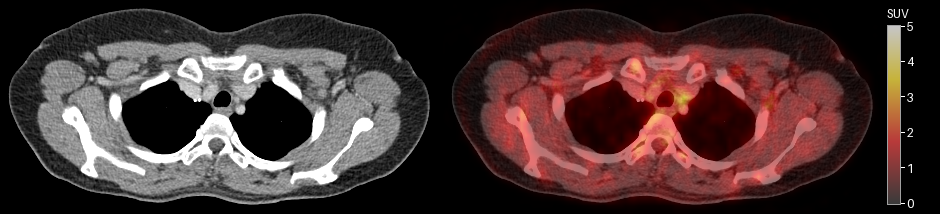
FDG PET/CT, axial slice; CT on the left, PET fused with CT on the right.
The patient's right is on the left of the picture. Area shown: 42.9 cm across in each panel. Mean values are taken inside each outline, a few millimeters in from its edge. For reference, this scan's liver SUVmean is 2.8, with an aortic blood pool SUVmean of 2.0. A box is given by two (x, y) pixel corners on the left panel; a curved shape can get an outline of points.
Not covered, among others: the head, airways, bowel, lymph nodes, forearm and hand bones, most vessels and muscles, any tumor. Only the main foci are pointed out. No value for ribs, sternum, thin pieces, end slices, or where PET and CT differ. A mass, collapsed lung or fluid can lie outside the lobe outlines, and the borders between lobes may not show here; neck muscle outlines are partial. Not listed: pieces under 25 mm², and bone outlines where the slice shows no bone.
The slice passes through the chest.
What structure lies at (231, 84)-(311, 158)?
Left upper lobe, SUVmean 0.6, well below the liver.
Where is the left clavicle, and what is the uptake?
At (243, 62)-(262, 82); SUVmean 1.6.
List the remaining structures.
Sternum: (200, 56)-(248, 69)
Vertebrae (parts of two levels): (201, 115)-(233, 135) and (183, 136)-(213, 163) and (223, 138)-(247, 166)
Left deep back muscles: (218, 159)-(248, 182); SUVmean 0.9
Left scapula: outline (361, 117) (368, 118) (372, 126) (360, 132) (335, 162) (332, 167) (334, 179) (323, 183) (311, 177) (292, 180) (294, 173) (314, 170) (333, 158) (347, 144) (355, 122); SUVmean 1.2
Left ribs: (274, 70)-(300, 98) and (311, 112)-(324, 141) and outline (234, 133) (240, 144) (253, 155) (272, 163) (288, 163) (287, 165) (269, 169) (258, 168) (249, 163) (244, 154) (232, 143) (231, 137)
Right scapula: outline (72, 106) (78, 108) (94, 141) (101, 148) (120, 161) (142, 168) (144, 174) (119, 167) (103, 157) (94, 162) (97, 176) (84, 173) (81, 168) (86, 155) (79, 133) (62, 116) (65, 109); SUVmean 1.6
Right ribs: (140, 73)-(168, 91) and (111, 96)-(120, 118) and outline (199, 130) (200, 140) (177, 160) (155, 162) (132, 151) (134, 149) (155, 155) (170, 155) (189, 144)
Right upper lobe: (123, 81)-(210, 152); SUVmean 0.6, well below the liver
Right clavicle: (177, 58)-(202, 81); SUVmean 2.1
Right deep back muscles: (181, 156)-(210, 178); SUVmean 1.0